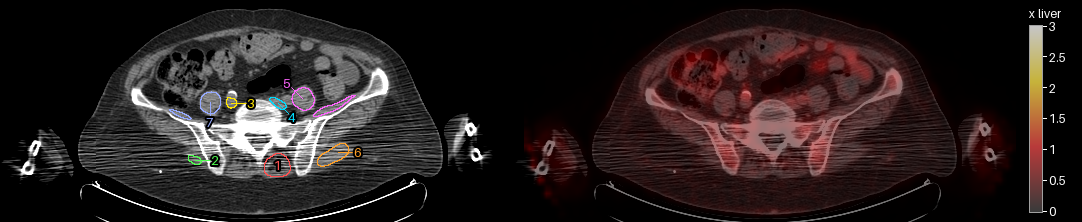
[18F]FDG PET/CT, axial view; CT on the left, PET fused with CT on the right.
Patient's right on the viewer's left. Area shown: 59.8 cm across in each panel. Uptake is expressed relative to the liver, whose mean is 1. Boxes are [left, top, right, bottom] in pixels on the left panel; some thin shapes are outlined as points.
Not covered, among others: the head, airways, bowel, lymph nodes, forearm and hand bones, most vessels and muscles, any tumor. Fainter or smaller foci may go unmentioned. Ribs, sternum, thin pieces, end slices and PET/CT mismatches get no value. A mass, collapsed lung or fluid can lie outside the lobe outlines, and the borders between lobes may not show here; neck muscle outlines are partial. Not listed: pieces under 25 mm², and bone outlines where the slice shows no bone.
Pelvis.
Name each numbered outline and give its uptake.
1: left deep back muscles, mean uptake 0.3 times the liver's
2: right gluteus maximus
3: right iliac vein
4: left iliac vein
5: left psoas and iliacus, mean uptake 0.3 times the liver's
6: left gluteus maximus, mean uptake 0.2 times the liver's
7: right psoas and iliacus, mean uptake 0.4 times the liver's
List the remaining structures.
Left iliac artery: [282, 95, 291, 103]
Right iliac artery: [227, 91, 235, 97]
Right deep back muscles: [227, 154, 254, 177]; mean uptake 0.3 times the liver's
Left gluteus medius: [320, 97, 382, 148]; mean uptake 0.2 times the liver's
Right gluteus medius: outline 140,109 155,112 184,128 195,139 198,150 193,151 151,128 140,117; mean uptake 0.3 times the liver's
Left ilium: outline 376,69 380,69 386,77 385,93 349,105 329,118 319,132 308,171 297,174 294,163 296,146 306,137 312,122 333,114 363,94; mean uptake 0.6 times the liver's
Right ilium: outline 134,88 139,89 153,105 164,108 183,120 202,123 206,135 218,143 224,158 222,172 217,174 209,168 195,135 185,124 164,111 134,103; mean uptake 0.6 times the liver's
Sacrum: [207, 118, 310, 160]; mean uptake 0.5 times the liver's
Vertebra: [237, 100, 279, 115]